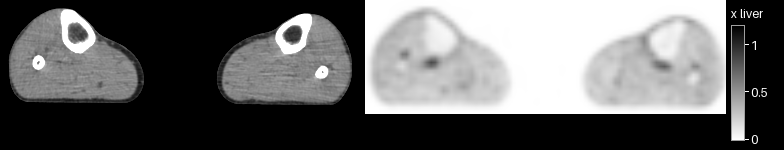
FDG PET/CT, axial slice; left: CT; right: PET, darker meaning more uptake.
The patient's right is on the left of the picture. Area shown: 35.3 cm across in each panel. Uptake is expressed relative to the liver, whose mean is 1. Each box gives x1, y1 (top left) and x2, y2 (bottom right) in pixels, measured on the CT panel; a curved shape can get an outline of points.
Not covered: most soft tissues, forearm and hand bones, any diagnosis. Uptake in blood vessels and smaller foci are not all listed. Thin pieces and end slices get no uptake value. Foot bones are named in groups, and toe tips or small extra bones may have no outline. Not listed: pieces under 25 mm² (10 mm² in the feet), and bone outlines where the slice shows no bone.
The slice passes through the lower legs.
On this slice:
Left fibula: x1=316 y1=66 x2=327 y2=78
Right fibula: x1=33 y1=55 x2=44 y2=69
Left tibia: x1=275 y1=14 x2=311 y2=54; mean uptake 0.2 times the liver's
Right tibia: x1=60 y1=9 x2=94 y2=53; mean uptake 0.1 times the liver's